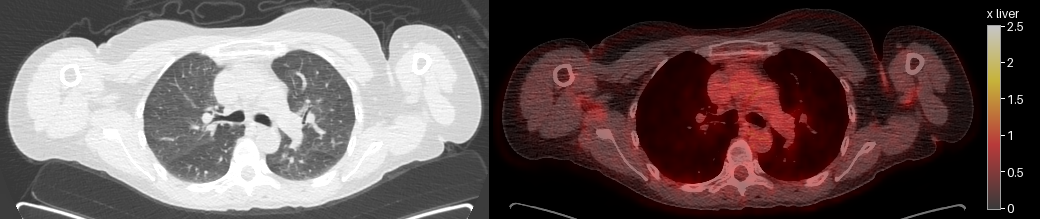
[18F]FDG PET/CT, transverse slice (lung window); left: CT; right: fused PET/CT.
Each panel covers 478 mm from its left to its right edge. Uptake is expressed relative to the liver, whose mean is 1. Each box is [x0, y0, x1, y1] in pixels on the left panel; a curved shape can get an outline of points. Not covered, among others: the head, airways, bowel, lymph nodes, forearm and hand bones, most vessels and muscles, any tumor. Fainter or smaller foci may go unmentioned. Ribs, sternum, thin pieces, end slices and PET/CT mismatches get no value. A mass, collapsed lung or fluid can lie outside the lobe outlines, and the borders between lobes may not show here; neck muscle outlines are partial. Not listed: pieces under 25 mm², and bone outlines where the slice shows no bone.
The slice passes through the chest.
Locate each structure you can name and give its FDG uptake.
| Structure | Location | Uptake |
|---|---|---|
| left lower lobe | [265, 132, 338, 180] | mean uptake 0.4 times the liver's |
| right lower lobe | [164, 124, 243, 183] | mean uptake 0.3 times the liver's |
| left upper lobe | [273, 52, 353, 158] | mean uptake 0.3 times the liver's |
| right upper lobe | [144, 55, 235, 164] | mean uptake 0.3 times the liver's |
| aorta | [241, 70, 266, 94] and [256, 127, 280, 151] | mean uptake 0.9 times the liver's |
| pulmonary artery | [255, 84, 299, 135] | mean uptake 0.8 times the liver's |
| left deep back muscles | [255, 187, 282, 200] | mean uptake 0.4 times the liver's |
| right deep back muscles | [215, 187, 245, 201] | mean uptake 0.5 times the liver's |
| left humerus | [412, 53, 431, 74] | mean uptake 0.3 times the liver's |
| right humerus | [60, 64, 81, 86] | mean uptake 0.4 times the liver's |
| left scapula | [342, 142, 381, 179] | - |
| right scapula | [104, 128, 153, 179] | - |
| sternum | [215, 40, 278, 56] | - |
| vertebrae (parts of two levels) | [240, 140, 254, 146] and outline 253,147 259,154 260,173 277,182 279,187 265,183 252,187 232,184 218,192 218,185 237,173 235,154 251,153 | - |
| right ribs | [160, 59, 174, 75] and [136, 102, 143, 116] and [138, 131, 145, 147] and outline 232,163 234,173 230,178 208,190 194,191 189,189 190,185 214,182 222,178 228,172 and [153, 164, 165, 178] | - |
| left ribs | [317, 51, 333, 61] and [347, 79, 356, 90] and [355, 105, 362, 121] and [349, 136, 356, 155] and [261, 160, 269, 173] and [313, 171, 334, 186] | - |